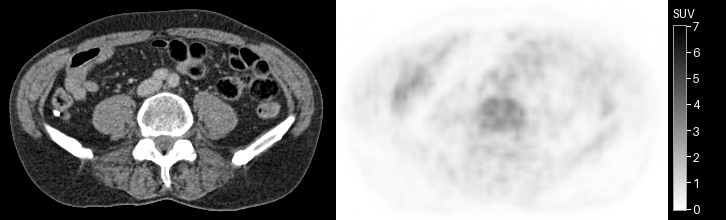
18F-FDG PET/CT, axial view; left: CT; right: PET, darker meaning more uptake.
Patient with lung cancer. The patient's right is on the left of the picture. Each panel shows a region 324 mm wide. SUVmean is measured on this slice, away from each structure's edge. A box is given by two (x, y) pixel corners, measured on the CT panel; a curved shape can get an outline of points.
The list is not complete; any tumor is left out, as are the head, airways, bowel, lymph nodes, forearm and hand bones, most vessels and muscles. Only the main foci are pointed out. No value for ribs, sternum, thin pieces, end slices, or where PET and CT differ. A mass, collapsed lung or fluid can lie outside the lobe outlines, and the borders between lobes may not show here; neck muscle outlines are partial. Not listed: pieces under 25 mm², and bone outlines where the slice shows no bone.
Level of the iliac crests.
| Structure | Location | Uptake |
|---|---|---|
| left common iliac artery | (167, 73)-(178, 88) | - |
| right common iliac artery | (151, 69)-(167, 80) | - |
| right common iliac vein | (139, 82)-(150, 95) | - |
| left deep back muscles | (174, 155)-(229, 197) | SUVmean 0.6 |
| right deep back muscles | (94, 152)-(158, 195) | SUVmean 0.7 |
| left psoas | (196, 93)-(235, 135) | SUVmean 0.8 |
| right psoas | (93, 95)-(133, 135) | SUVmean 0.8 |
| left ilium | outline (291, 114) (294, 115) (293, 122) (276, 142) (242, 165) (232, 163) (237, 152) (247, 149) | SUVmean 0.9 |
| right ilium | outline (43, 123) (75, 140) (83, 149) (90, 150) (90, 159) (74, 156) (54, 142) | - |
| vertebrae (parts of two levels) | (137, 94)-(193, 136) and (132, 140)-(151, 159) and (175, 141)-(196, 160) and outline (149, 146) (153, 146) (160, 157) (167, 157) (175, 146) (181, 147) (188, 155) (188, 159) (177, 160) (168, 167) (168, 185) (163, 182) (161, 166) (153, 160) (140, 159) | SUVmean 2.4 |